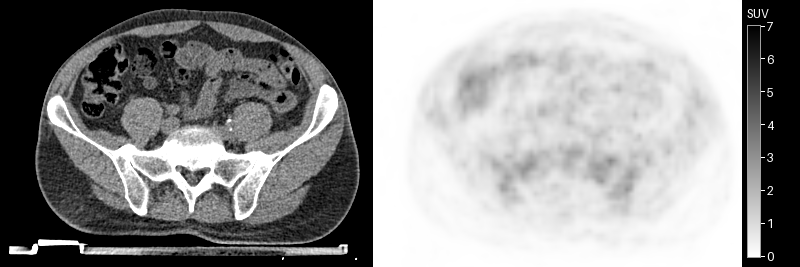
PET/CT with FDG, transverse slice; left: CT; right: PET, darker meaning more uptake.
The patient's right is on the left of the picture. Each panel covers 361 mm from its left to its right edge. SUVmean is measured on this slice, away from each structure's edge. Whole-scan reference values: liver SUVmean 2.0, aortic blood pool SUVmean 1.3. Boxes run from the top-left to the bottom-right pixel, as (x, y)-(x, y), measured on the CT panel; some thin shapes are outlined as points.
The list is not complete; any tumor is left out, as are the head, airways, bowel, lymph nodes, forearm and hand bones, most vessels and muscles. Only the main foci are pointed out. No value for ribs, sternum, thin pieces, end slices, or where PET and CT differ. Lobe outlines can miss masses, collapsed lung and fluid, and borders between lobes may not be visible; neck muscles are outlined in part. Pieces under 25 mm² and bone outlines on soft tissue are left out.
The slice passes through the pelvis.
[{"structure": "left iliac artery", "location": "(226, 119)-(232, 129)"}, {"structure": "right iliac artery", "location": "(166, 104)-(179, 115)"}, {"structure": "left iliac vein", "location": "(215, 127)-(234, 140)"}, {"structure": "right iliac vein", "location": "(161, 118)-(177, 134)"}, {"structure": "left deep back muscles", "location": "(196, 192)-(229, 221)", "uptake": "SUVmean 0.6"}, {"structure": "right deep back muscles", "location": "(152, 188)-(185, 218)", "uptake": "SUVmean 0.7"}, {"structure": "left gluteus maximus", "location": "(256, 190)-(306, 218)", "uptake": "SUVmean 0.6"}, {"structure": "right gluteus maximus", "location": "(92, 187)-(123, 209)", "uptake": "SUVmean 0.5"}, {"structure": "left gluteus medius", "location": "outline (337, 116) (342, 121) (339, 140) (322, 167) (291, 191) (271, 197) (264, 195) (270, 176) (283, 159) (322, 135)", "uptake": "SUVmean 0.8"}, {"structure": "right gluteus medius", "location": "outline (55, 128) (85, 142) (106, 159) (122, 182) (120, 189) (113, 191) (87, 175) (59, 143)", "uptake": "SUVmean 0.7"}, {"structure": "left iliopsoas", "location": "(233, 96)-(314, 149)", "uptake": "SUVmean 1.0"}, {"structure": "right iliopsoas", "location": "(78, 99)-(162, 146)", "uptake": "SUVmean 0.9"}, {"structure": "left ilium", "location": "outline (323, 84) (329, 84) (335, 90) (336, 109) (332, 119) (318, 134) (294, 146) (273, 164) (256, 195) (255, 208) (247, 217) (236, 218) (234, 190) (254, 168) (256, 153) (272, 155) (307, 131) (313, 122)", "uptake": "SUVmean 1.6"}, {"structure": "right ilium", "location": "outline (56, 94) (63, 100) (72, 122) (85, 135) (111, 150) (129, 146) (127, 160) (147, 187) (144, 214) (136, 214) (130, 208) (113, 161) (91, 143) (50, 120) (48, 101)", "uptake": "SUVmean 1.5"}, {"structure": "sacrum", "location": "(128, 140)-(255, 206)", "uptake": "SUVmean 1.9"}]